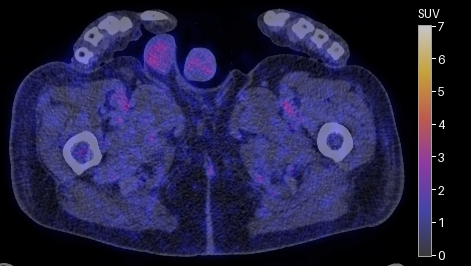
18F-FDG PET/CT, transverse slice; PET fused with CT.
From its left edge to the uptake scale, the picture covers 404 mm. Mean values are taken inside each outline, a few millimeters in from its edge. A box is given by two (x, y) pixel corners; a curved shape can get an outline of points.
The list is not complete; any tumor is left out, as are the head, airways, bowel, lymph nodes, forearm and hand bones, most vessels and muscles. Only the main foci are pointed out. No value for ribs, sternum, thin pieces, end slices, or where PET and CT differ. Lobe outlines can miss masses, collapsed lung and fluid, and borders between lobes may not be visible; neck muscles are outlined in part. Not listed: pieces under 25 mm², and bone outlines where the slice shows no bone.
Level of the upper thighs, below the pelvic bones.
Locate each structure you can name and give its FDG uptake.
On this slice:
Left gluteus maximus: (251, 169)-(347, 233); SUVmean 0.8
Right gluteus maximus: (61, 184)-(174, 228); SUVmean 0.8
Left femur: (317, 122)-(352, 161); SUVmean 1.0
Right femur: (63, 131)-(101, 174); SUVmean 1.1